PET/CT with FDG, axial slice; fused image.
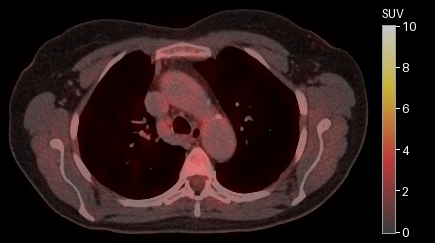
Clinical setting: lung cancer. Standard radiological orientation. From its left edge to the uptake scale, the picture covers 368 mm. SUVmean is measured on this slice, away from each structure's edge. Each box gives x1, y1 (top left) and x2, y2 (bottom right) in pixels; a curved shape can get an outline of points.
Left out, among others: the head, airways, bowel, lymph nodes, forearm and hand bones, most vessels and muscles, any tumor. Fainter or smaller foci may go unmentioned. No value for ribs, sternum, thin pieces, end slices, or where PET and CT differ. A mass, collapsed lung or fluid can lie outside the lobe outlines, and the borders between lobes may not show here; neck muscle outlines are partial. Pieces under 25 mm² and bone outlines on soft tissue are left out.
The slice passes through the chest.
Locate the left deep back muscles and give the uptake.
At x1=202 y1=198 x2=228 y2=214; SUVmean about 1.1.
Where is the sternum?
At x1=156 y1=43 x2=209 y2=59.
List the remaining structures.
Right upper lobe: x1=78 y1=53 x2=184 y2=198; SUVmean about 0.6
Left upper lobe: x1=200 y1=48 x2=298 y2=172; SUVmean about 0.5
Right scapula: outline 53,139 58,139 63,144 64,174 77,189 84,207 92,219 84,216 79,210 78,194 61,172 61,154 51,145
Left lower lobe: x1=215 y1=159 x2=279 y2=192; SUVmean about 0.6
Right deep back muscles: x1=165 y1=198 x2=193 y2=214; SUVmean about 0.8
Aorta: x1=162 y1=72 x2=236 y2=160; SUVmean about 1.5
Right ribs: x1=98 y1=49 x2=126 y2=81 and x1=71 y1=115 x2=77 y2=138 and x1=74 y1=156 x2=90 y2=181 and outline 181,173 184,178 183,184 159,204 134,206 120,201 120,199 150,199 158,196 174,186
Left ribs: x1=245 y1=47 x2=268 y2=67 and x1=296 y1=92 x2=307 y2=114 and x1=296 y1=130 x2=305 y2=161 and outline 213,172 217,182 232,192 268,192 250,200 231,199 212,185 210,177
Left scapula: outline 324,119 330,123 321,134 322,150 319,159 304,180 304,196 293,204 306,172 318,155 317,125
Vertebrae (parts of two levels): x1=182 y1=148 x2=211 y2=175 and x1=165 y1=181 x2=193 y2=203 and x1=195 y1=181 x2=228 y2=201 and x1=194 y1=202 x2=199 y2=215; SUVmean about 2.9